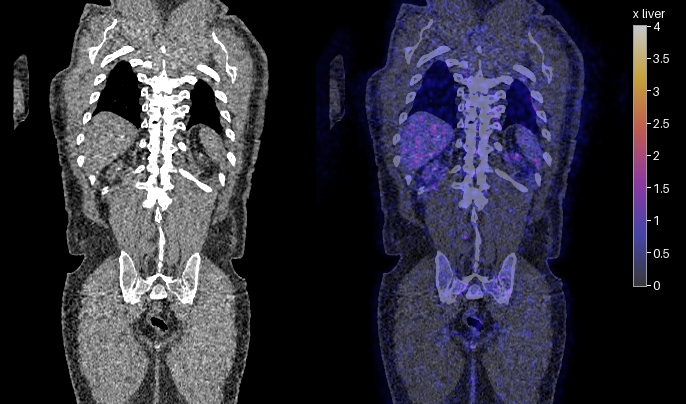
FDG PET/CT, coronal reformat; left: CT; right: fused PET/CT.
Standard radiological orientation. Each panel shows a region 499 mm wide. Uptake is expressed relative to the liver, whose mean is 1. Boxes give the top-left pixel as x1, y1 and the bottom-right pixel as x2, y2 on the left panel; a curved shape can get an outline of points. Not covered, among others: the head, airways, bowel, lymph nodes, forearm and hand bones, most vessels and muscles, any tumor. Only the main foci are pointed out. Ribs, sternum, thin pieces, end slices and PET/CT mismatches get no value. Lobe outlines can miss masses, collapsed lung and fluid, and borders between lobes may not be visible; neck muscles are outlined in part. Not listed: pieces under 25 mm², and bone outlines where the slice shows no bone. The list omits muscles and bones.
The plane lies in the back part of the trunk.
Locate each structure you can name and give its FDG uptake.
On this slice:
- Right kidney: x1=108 y1=164 x2=121 y2=179
- Liver: x1=84 y1=113 x2=135 y2=173; here 0.9 times the whole liver's mean
- Lower lobe of the left lung: x1=187 y1=81 x2=221 y2=132; about 0.5 x liver
- Lower lobe of the right lung: x1=94 y1=61 x2=140 y2=128; about 0.5 x liver
- Spleen: x1=199 y1=129 x2=223 y2=163; about 0.7 x liver